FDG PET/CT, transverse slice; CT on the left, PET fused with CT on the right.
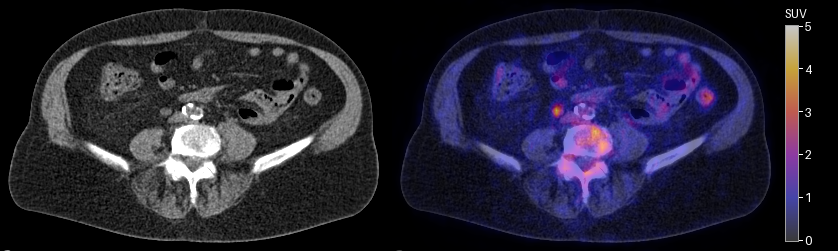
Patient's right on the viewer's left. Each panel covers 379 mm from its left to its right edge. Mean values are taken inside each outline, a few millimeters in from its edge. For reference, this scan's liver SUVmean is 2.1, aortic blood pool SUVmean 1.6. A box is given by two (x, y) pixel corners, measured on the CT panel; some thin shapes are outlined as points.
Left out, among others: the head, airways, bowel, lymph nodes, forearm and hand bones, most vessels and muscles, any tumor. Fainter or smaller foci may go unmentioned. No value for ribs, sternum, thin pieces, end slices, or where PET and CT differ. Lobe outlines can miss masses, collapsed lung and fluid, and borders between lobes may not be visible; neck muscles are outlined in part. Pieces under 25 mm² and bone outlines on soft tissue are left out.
Lower abdomen, at the iliac crests.
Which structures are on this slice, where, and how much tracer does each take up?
Structures:
- Left common iliac artery: (191, 107)-(204, 118)
- Right common iliac artery: (182, 103)-(193, 115)
- Left deep back muscles: (199, 176)-(247, 213); SUVmean about 0.7
- Right deep back muscles: (131, 173)-(187, 216); SUVmean about 0.6
- Left psoas: (219, 120)-(253, 156); SUVmean about 0.9
- Right psoas: (130, 128)-(161, 159); SUVmean about 0.8
- Left ilium: outline (308, 136) (312, 136) (309, 144) (294, 155) (258, 173) (251, 172) (259, 157) (275, 153); SUVmean about 1.0
- Right ilium: outline (85, 142) (92, 143) (126, 160) (129, 170) (114, 166) (99, 158) (85, 146)
- Vertebrae (parts of two levels): (171, 125)-(220, 156) and (161, 159)-(172, 167) and (168, 160)-(177, 172) and (204, 162)-(215, 172) and outline (178, 163) (184, 165) (191, 173) (207, 168) (212, 174) (197, 180) (195, 184) (197, 195) (193, 201) (187, 177) (181, 173) (173, 178); SUVmean about 1.8